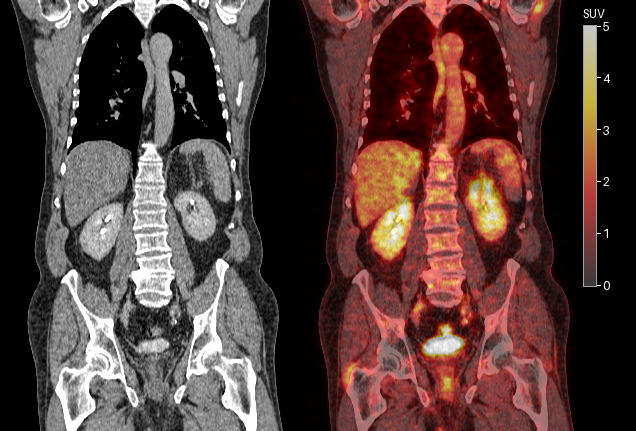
PET/CT with FDG, coronal slice; left: CT; right: fused PET/CT.
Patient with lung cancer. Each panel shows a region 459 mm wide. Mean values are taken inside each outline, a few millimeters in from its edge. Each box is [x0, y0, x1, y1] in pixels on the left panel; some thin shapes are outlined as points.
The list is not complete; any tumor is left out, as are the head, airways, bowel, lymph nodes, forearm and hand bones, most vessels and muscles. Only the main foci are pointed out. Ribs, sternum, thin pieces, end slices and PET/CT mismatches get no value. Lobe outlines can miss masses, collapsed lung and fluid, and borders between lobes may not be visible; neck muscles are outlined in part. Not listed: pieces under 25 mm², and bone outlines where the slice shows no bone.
The plane lies in the back part of the trunk.
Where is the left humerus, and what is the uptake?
At [218, 0, 245, 14]; SUVmean 0.4.
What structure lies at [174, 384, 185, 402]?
Left inferior pubic (ischiopubic) ramus and ischium, SUVmean 1.2.
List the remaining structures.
Urinary bladder: [154, 347, 160, 348]
Left lower lobe: [171, 79, 229, 151] and [171, 77, 174, 87]; SUVmean 0.7, well below the liver
Left ilium and acetabulum: outline 218,259 226,262 223,282 217,298 217,308 214,313 214,331 220,341 221,348 220,351 215,351 206,356 206,372 193,374 187,381 186,369 195,331 193,320 195,315 201,313 211,303 218,291 218,275 215,271 215,262; SUVmean 1.0
Right lower lobe: [69, 66, 146, 160]; SUVmean 0.7, well below the liver
Left gluteus medius: [224, 270, 259, 351]; SUVmean 0.9
Sacrum: [140, 298, 167, 306]
Right clavicle: [85, 0, 96, 5]
Right kidney: [79, 202, 123, 258]; SUVmean 3.8, above the liver
Right gluteus medius: [48, 285, 76, 372]; SUVmean 0.9
Right gluteus minimus: outline 73,305 75,305 88,324 89,340 80,357 73,363 65,364 79,342 79,328 73,314; SUVmean 0.9
Right iliopsoas: outline 128,204 132,219 133,261 125,288 118,296 111,314 109,316 101,316 87,306 79,291 79,283 84,283 85,285 89,283 98,289 104,290 104,293 108,296 113,295 114,289 110,278 110,268 115,256 122,219; SUVmean 0.8
Pulmonary artery: [174, 73, 184, 83]
Vertebrae (parts of 9 levels): [135, 0, 154, 14] and [136, 15, 151, 27] and [142, 144, 160, 160] and [136, 163, 163, 181] and [133, 186, 165, 205] and [133, 210, 167, 228] and [135, 230, 170, 254] and [134, 253, 173, 274] and [132, 275, 172, 293]; SUVmean 2.2
Left iliac vein: [172, 302, 179, 312]
Left scapula: [215, 2, 235, 23] and [236, 81, 242, 104] and [199, 0, 207, 6]; SUVmean 1.1
Left upper lobe: [152, 4, 214, 83]; SUVmean 0.6, well below the liver
Aorta: [150, 34, 174, 143]; SUVmean 2.2, below the liver
Right upper lobe: [79, 7, 142, 98]; SUVmean 0.6, well below the liver
Right scapula: [55, 9, 70, 27] and [77, 0, 87, 12]; SUVmean 1.0
Right ilium, acetabulum and ischium: outline 70,270 75,270 76,272 76,284 78,285 81,301 94,313 105,319 112,320 111,331 118,357 120,358 121,368 123,369 123,378 127,387 135,392 137,397 135,406 132,406 124,389 124,384 120,379 101,376 105,370 104,360 100,357 89,357 86,351 87,345 91,340 89,324 68,285 62,282 63,277; SUVmean 1.0
Left gluteus minimus: outline 220,304 223,305 224,309 224,329 237,347 238,353 232,353 223,344 219,336 218,328 215,325 215,313; SUVmean 1.0
Left ribs: [158, 0, 188, 8] and [199, 21, 206, 31] and [210, 49, 213, 57] and [214, 66, 218, 72] and [216, 79, 221, 85] and [218, 94, 224, 100] and [222, 111, 226, 117] and [227, 131, 229, 141] and [232, 159, 234, 170] and [235, 191, 238, 200] and [227, 223, 233, 228]
Left iliopsoas: outline 168,204 170,204 177,221 191,264 192,278 189,291 192,294 206,277 217,279 217,288 212,292 205,308 198,314 193,314 189,310 189,300 177,284 176,270 172,258 173,247 168,239 169,229 171,228 166,218; SUVmean 0.9
Left femur: [202, 349, 256, 430]; SUVmean 0.8
Spleen: [179, 139, 231, 201]; SUVmean 2.0, below the liver
Left kidney: [174, 191, 215, 239]; SUVmean 3.5, above the liver
Left clavicle: [191, 0, 196, 1]
Right ribs: outline 117,0 129,1 114,6 109,12 107,12 104,15 103,18 101,18 105,9 107,7 112,6 114,2 116,2 and [82, 34, 88, 42] and [77, 58, 80, 65] and [74, 75, 78, 81] and [73, 90, 78, 95] and [73, 101, 78, 108] and [71, 118, 76, 125] and [67, 137, 71, 147] and [60, 163, 64, 173] and [55, 197, 59, 205]
Liver: [63, 141, 129, 226]; SUVmean 2.6
Right femur: [55, 354, 107, 430]; SUVmean 0.8
Right humerus: [38, 0, 69, 20]; SUVmean 0.5
On PET there is increased uptake at [132, 326, 171, 353], in or next to the urinary bladder (peak above SUV 5, the top of the scale). On PET there is increased uptake at [179, 182, 188, 198], [191, 182, 207, 222] and [194, 225, 206, 228], in or next to the left kidney (highest among them: peak above SUV 5, the top of the scale). On PET there is increased uptake at [90, 199, 117, 246], in or next to the right kidney (peak above SUV 5, the top of the scale).
There is a focus of increased uptake in the left arm or shoulder (peak SUV 4.4 in this picture), at [244, 4, 249, 10].